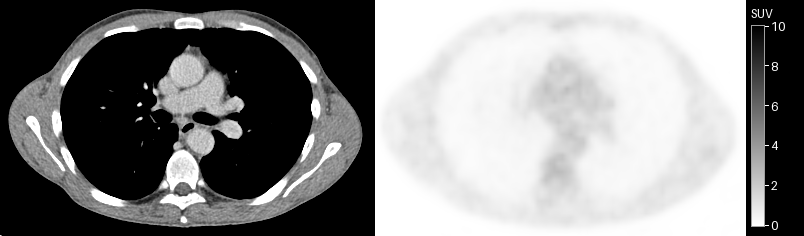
[18F]FDG PET/CT, axial slice; CT on the left, PET in inverted gray scale on the right.
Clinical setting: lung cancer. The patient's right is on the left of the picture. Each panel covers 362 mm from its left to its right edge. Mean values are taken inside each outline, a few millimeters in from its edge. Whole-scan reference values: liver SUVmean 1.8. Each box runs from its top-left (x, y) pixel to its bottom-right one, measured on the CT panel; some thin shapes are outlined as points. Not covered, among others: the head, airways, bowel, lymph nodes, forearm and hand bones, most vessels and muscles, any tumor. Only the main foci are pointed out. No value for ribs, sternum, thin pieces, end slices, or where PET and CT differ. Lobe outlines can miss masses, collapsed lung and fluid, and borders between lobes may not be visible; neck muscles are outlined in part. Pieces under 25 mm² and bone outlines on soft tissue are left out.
The slice passes through the chest.
Structures:
Left lower lobe: (200, 132) to (295, 198); SUVmean about 0.4, well below the liver
Right lower lobe: (71, 122) to (176, 199); SUVmean about 0.3, well below the liver
Left upper lobe: (193, 28) to (310, 157); SUVmean about 0.3, well below the liver
Right upper lobe: (60, 29) to (196, 151); SUVmean about 0.3, well below the liver
Aorta: (170, 54) to (203, 85) and (187, 128) to (213, 154); SUVmean about 1.8, similar to the liver
Pulmonary artery: outline (211, 71) (223, 80) (221, 102) (227, 117) (238, 123) (241, 129) (236, 137) (228, 136) (204, 107) (171, 111) (159, 104) (164, 98) (198, 85); SUVmean about 1.8, similar to the liver
Left deep back muscles: (188, 205) to (219, 221); SUVmean about 0.9
Right deep back muscles: (150, 205) to (178, 221); SUVmean about 1.0
Left scapula: outline (331, 143) (340, 145) (336, 152) (327, 157) (315, 170) (284, 195) (291, 184) (317, 165) (325, 149)
Right scapula: (27, 116) to (63, 168)
Sternum: (175, 18) to (201, 28)
Vertebra: (167, 151) to (198, 190) and (157, 192) to (204, 208); SUVmean about 2.2
Right ribs: (105, 26) to (136, 36) and (60, 60) to (76, 85) and (53, 112) to (61, 134) and (62, 149) to (75, 173) and (161, 182) to (166, 189) and (93, 191) to (124, 205)
Left ribs: (239, 23) to (272, 36) and (301, 63) to (315, 82) and (311, 100) to (320, 117) and (301, 135) to (312, 161) and (199, 180) to (203, 186) and (250, 180) to (286, 204)